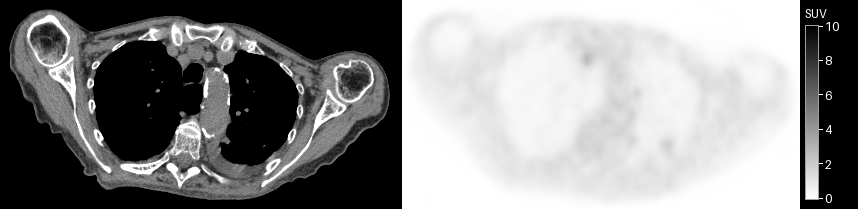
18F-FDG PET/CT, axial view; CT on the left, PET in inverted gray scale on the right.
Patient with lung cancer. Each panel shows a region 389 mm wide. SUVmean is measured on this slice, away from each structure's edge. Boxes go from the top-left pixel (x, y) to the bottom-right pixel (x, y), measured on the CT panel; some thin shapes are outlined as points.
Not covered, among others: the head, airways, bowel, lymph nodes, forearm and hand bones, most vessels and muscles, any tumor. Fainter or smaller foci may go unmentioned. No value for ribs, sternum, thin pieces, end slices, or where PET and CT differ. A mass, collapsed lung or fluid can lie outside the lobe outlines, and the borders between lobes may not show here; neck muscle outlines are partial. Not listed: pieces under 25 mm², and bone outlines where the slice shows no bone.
Thoracic level.
Anatomy and uptake:
Left lower lobe: (222, 145) to (266, 163)
Left upper lobe: (226, 51) to (297, 150); SUVmean about 0.5
Right upper lobe: (93, 42) to (182, 159); SUVmean about 0.4
Aorta: (201, 72) to (228, 137); SUVmean about 1.5
Left deep back muscles: (186, 175) to (214, 190)
Right deep back muscles: (154, 171) to (176, 187)
Left clavicle: (220, 34) to (234, 50)
Right clavicle: (168, 22) to (184, 45)
Left humerus: (334, 60) to (373, 103); SUVmean about 0.5
Right humerus: (27, 16) to (69, 67); SUVmean about 0.4
Left scapula: outline (328, 90) (345, 104) (344, 110) (322, 123) (299, 157) (262, 185) (306, 145); SUVmean about 1.2
Right scapula: outline (69, 56) (72, 57) (77, 118) (95, 156) (109, 166) (109, 171) (95, 159) (82, 137) (70, 94) (49, 73) (49, 68); SUVmean about 1.1
Sternum: (182, 23) to (227, 41)
Vertebrae (parts of three levels): (180, 122) to (199, 133) and (170, 130) to (200, 159) and (167, 163) to (177, 171) and (189, 168) to (197, 171) and (172, 169) to (199, 185); SUVmean about 1.7
Right ribs: (138, 29) to (156, 41) and (112, 42) to (125, 50) and (92, 62) to (99, 68) and (87, 78) to (92, 88) and (89, 100) to (94, 111) and (95, 129) to (102, 145) and outline (167, 153) (169, 155) (167, 161) (150, 173) (137, 173) (123, 167) (123, 165) (153, 163)
Left ribs: (247, 42) to (263, 54) and (280, 63) to (291, 76) and (297, 85) to (303, 93) and (297, 105) to (302, 117) and (287, 129) to (294, 142) and (264, 160) to (279, 174) and (201, 165) to (224, 181)